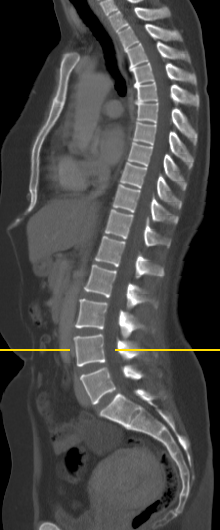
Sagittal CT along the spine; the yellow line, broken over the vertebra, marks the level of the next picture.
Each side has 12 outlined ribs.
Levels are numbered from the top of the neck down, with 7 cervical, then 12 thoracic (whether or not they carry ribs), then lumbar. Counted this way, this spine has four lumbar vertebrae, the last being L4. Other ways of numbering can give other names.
The slice is at L3.
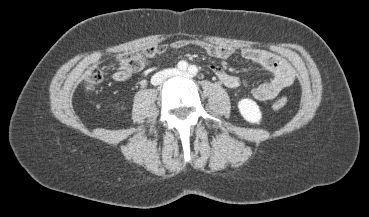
Axial CT, soft-tissue window.
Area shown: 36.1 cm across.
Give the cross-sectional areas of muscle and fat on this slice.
Subcutaneous fat: 272 cm²
Visceral fat: 80 cm²
Skeletal muscle: 113 cm², mean density 35 HU